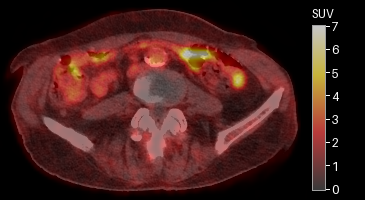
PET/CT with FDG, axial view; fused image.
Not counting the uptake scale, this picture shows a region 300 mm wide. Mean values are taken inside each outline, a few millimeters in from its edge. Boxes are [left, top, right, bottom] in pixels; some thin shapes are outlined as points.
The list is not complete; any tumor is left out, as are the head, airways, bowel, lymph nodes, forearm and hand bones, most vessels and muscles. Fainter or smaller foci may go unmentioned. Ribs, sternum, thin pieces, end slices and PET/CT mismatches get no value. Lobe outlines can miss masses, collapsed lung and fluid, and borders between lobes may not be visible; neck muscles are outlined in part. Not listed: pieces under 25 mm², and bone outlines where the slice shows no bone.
Level of the iliac crests.
Anatomy and uptake:
- Aorta: [146, 48, 166, 66]; mean SUV 3.1
- IVC: [127, 63, 143, 75]
- Left paraspinal muscles: [163, 141, 210, 179]; mean SUV 1.3
- Right paraspinal muscles: [97, 133, 149, 180]; mean SUV 1.2
- Left psoas muscle: [188, 85, 219, 113]; mean SUV 1.0
- Right psoas muscle: [86, 92, 129, 119]; mean SUV 1.1
- Left iliac bone: outline 279,88 282,88 282,94 277,106 218,154 215,151 218,134 252,115; mean SUV 1.4
- Right iliac bone: outline 43,117 86,137 92,143 92,148 85,151 73,145 50,130; mean SUV 0.9
- Vertebrae (parts of two levels): [134, 80, 146, 98] and [131, 109, 147, 127] and [169, 109, 186, 129] and [139, 115, 163, 156] and [162, 116, 179, 132]; mean SUV 0.8
There is also increased uptake at [182, 49, 209, 58] and [235, 77, 240, 83] (brightest of these: peak above the display maximum of SUV 7), outside the named organs.